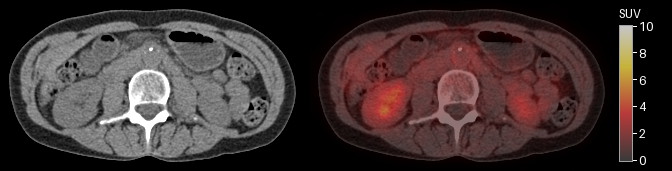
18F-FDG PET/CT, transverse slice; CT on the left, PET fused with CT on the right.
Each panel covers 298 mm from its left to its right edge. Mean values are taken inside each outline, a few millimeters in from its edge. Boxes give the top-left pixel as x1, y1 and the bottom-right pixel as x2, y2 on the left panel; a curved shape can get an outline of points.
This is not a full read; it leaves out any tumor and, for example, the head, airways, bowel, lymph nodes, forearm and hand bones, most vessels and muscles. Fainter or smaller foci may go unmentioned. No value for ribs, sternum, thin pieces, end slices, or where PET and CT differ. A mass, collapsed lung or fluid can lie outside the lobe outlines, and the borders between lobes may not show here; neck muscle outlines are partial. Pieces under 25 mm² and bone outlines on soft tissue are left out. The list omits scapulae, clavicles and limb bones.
The slice passes through the abdomen.
| Structure | Location | Uptake |
|---|---|---|
| gallbladder | x1=80 y1=41 x2=99 y2=70 | SUVmean 0.9 |
| left kidney | x1=198 y1=97 x2=228 y2=122 | SUVmean 2.7 |
| right kidney | x1=52 y1=81 x2=99 y2=124 | SUVmean 3.3 |
| liver | outline 78,38 87,38 87,42 61,62 50,77 46,77 44,71 54,52 63,46 71,45 | - |
| stomach | x1=168 y1=29 x2=225 y2=68 | SUVmean 0.7 |
| aorta | x1=143 y1=46 x2=162 y2=67 | SUVmean 1.8 |
| left deep back muscles | x1=154 y1=122 x2=214 y2=154 | SUVmean 0.7 |
| right deep back muscles | x1=80 y1=125 x2=143 y2=154 | SUVmean 0.7 |
| left psoas | x1=172 y1=75 x2=194 y2=111 | SUVmean 1.0 |
| right psoas | x1=103 y1=78 x2=123 y2=113 | SUVmean 1.1 |
| vertebra | outline 144,70 164,74 169,85 169,95 163,104 141,102 132,106 132,110 147,122 164,111 168,114 164,121 151,126 148,139 144,126 130,121 128,116 101,122 129,112 129,82 136,73 | SUVmean 1.5 |
On PET there is increased uptake at x1=70 y1=90 x2=89 y2=115, in or next to the right kidney (peak SUV 4.9 in this picture).